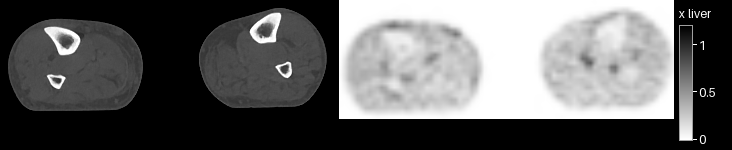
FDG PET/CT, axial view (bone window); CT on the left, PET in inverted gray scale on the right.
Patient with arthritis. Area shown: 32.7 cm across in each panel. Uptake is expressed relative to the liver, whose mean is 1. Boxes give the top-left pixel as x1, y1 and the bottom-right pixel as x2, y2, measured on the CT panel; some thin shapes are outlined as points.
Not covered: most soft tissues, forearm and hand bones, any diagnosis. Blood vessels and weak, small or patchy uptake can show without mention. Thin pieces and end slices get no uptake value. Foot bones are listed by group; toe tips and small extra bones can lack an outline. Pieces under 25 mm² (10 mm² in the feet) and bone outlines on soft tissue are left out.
Lower legs.
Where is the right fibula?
At x1=46 y1=74 x2=65 y2=88.
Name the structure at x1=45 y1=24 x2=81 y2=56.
Right tibia, mean uptake 0.1 times the liver's.
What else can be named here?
Left tibia: x1=249 y1=11 x2=282 y2=43; mean uptake 0.2 times the liver's
Left fibula: x1=275 y1=61 x2=293 y2=77